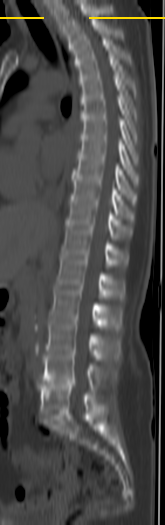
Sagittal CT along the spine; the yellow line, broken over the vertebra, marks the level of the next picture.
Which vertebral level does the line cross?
The slice is at T1.
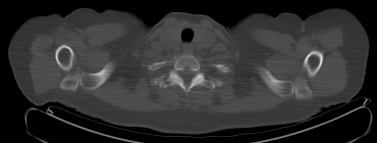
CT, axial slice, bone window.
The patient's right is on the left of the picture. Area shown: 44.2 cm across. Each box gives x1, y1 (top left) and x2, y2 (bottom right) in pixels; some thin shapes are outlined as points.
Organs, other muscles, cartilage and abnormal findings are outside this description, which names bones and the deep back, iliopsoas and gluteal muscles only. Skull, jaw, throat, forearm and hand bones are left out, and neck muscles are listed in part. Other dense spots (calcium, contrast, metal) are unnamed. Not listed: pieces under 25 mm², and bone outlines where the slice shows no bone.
Labeled structures:
- T1: x1=169 y1=56 x2=199 y2=77 and x1=175 y1=79 x2=200 y2=92
- Part of T2: x1=194 y1=75 x2=214 y2=89 and x1=159 y1=76 x2=179 y2=87
- Left rib 1: x1=215 y1=65 x2=228 y2=72
- Left rib 2: x1=213 y1=78 x2=221 y2=84
- Right rib 1: x1=148 y1=62 x2=164 y2=69
- Right rib 2: x1=154 y1=79 x2=160 y2=83
- Left clavicle: x1=263 y1=71 x2=285 y2=92 and x1=289 y1=83 x2=293 y2=92
- Right clavicle: x1=79 y1=65 x2=110 y2=88
- Left humerus: x1=304 y1=49 x2=323 y2=76
- Right humerus: x1=55 y1=44 x2=73 y2=71
- Left scapula: x1=294 y1=77 x2=310 y2=97
- Right scapula: x1=61 y1=67 x2=80 y2=89
- Left paraspinal muscles: x1=191 y1=87 x2=210 y2=105
- Right paraspinal muscles: x1=160 y1=87 x2=182 y2=103